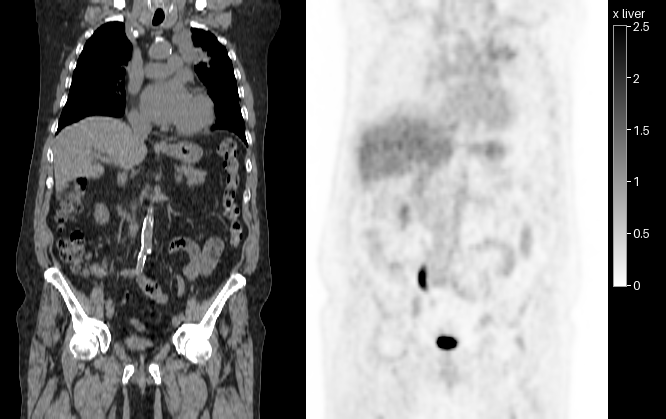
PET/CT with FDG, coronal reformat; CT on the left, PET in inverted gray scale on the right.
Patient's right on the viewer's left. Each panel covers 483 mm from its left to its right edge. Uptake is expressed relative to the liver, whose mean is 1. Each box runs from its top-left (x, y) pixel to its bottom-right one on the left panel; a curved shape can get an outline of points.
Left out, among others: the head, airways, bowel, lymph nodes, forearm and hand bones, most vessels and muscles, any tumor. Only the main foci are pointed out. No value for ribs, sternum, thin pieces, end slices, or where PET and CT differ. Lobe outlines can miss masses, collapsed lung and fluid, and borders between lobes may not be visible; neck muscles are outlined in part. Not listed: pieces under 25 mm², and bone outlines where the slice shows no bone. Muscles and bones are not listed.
The plane lies in the middle of the trunk.
On this slice:
- Urinary bladder: (125, 335) to (152, 349); peak over 2.5 x liver, where the scale ends
- Right kidney: (94, 203) to (109, 224)
- Liver: (53, 116) to (146, 199); mean uptake on this slice 1.1 times the whole liver's mean
- Left lower lobe: (214, 100) to (246, 143); mean uptake 0.2 times the liver's
- Right lower lobe: outline (99, 106) (100, 109) (123, 109) (123, 112) (119, 118) (114, 118) (113, 115) (86, 115) (85, 118) (72, 121) (71, 124) (64, 124) (56, 133) (63, 109) (98, 109)
- Right middle lobe: (64, 78) to (125, 108); mean uptake 0.2 times the liver's
- Left upper lobe: (192, 28) to (238, 112); mean uptake 0.2 times the liver's
- Right upper lobe: (72, 22) to (131, 80); mean uptake 0.2 times the liver's
- Pancreas: (179, 166) to (206, 187); mean uptake 0.4 times the liver's
- Stomach: (162, 141) to (202, 165); mean uptake 0.9 times the liver's
- Left thyroid lobe: (162, 6) to (176, 27); mean uptake 0.3 times the liver's
- Right thyroid lobe: (140, 9) to (151, 27)
- Myocardium: outline (193, 88) (201, 88) (210, 97) (214, 109) (212, 124) (209, 124) (204, 130) (200, 130) (199, 133) (176, 133) (173, 125) (183, 125) (184, 128) (188, 128) (189, 125) (198, 125) (204, 118) (205, 106) (200, 99) (192, 96) (191, 91); mean uptake 0.5 times the liver's
- Left atrium: (142, 81) to (188, 124); mean uptake 0.7 times the liver's
- Right atrium: (129, 109) to (147, 124); mean uptake 0.6 times the liver's
- Left ventricle: (173, 94) to (204, 127); mean uptake 0.7 times the liver's
- Aorta: (141, 200) to (153, 249) and (149, 41) to (169, 58); mean uptake 0.7 times the liver's
- Left iliac artery: (177, 275) to (183, 296)
- Left external iliac artery: (178, 313) to (183, 321)
- Right iliac artery: outline (142, 250) (145, 250) (145, 259) (143, 260) (139, 274) (121, 274) (121, 272) (126, 272) (127, 269) (130, 269) (131, 272) (135, 271) (137, 268) (139, 253) (141, 253) and (105, 300) to (111, 309)
- Left external iliac vein: (173, 316) to (180, 327)
- Right iliac vein: (106, 306) to (113, 318)
- Inferior vena cava: (130, 122) to (150, 143) and (129, 222) to (138, 237) and (131, 203) to (136, 215); mean uptake 0.8 times the liver's
- Portal and splenic vein: (97, 153) to (112, 162) and (175, 175) to (181, 180)
- Pulmonary artery: (144, 56) to (182, 77); mean uptake 0.7 times the liver's
There is also increased uptake at (113, 269) to (119, 287) (peak over 2.5 x liver, where the scale ends), outside the named organs.